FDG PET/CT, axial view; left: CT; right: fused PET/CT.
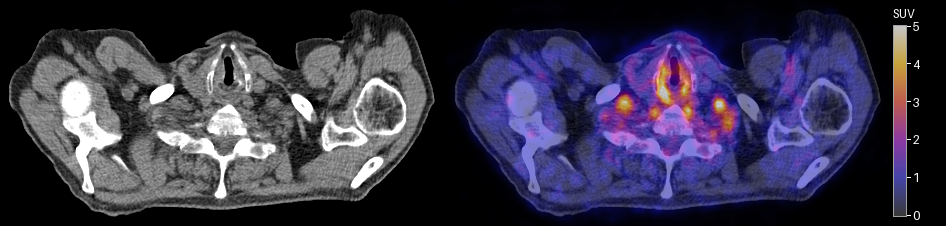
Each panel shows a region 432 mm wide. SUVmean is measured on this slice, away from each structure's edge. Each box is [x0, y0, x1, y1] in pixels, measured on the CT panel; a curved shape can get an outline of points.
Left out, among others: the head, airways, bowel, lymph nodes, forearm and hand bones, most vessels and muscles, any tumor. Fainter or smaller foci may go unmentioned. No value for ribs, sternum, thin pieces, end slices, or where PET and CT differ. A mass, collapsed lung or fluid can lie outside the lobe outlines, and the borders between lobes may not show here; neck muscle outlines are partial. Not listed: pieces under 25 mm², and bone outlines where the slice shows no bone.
The slice passes through the thoracic inlet.
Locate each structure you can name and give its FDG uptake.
On this slice:
Left deep back muscles: [230, 157, 264, 187]; SUVmean 0.9
Right deep back muscles: [181, 156, 215, 184]; SUVmean 0.8
Left clavicle: [292, 94, 312, 120]; SUVmean 0.5
Right clavicle: [150, 84, 173, 104]; SUVmean 1.2
Left humerus: [353, 78, 405, 135]; SUVmean 0.5
Right humerus: [60, 80, 92, 117]; SUVmean 0.8
Left scapula: [322, 119, 368, 150] and [352, 156, 383, 187]; SUVmean 0.8
Right scapula: outline 89,111 93,111 100,127 120,135 119,139 98,150 89,151 91,192 83,189 84,175 76,157 80,139 63,123 64,116 77,118; SUVmean 1.0
Vertebrae (parts of three levels): [217, 105, 238, 115] and [191, 116, 266, 136] and outline 193,139 209,140 217,156 232,156 223,171 226,193 223,196 216,196 222,172 219,159 207,152 181,150 187,140 and [234, 139, 267, 158]; SUVmean 1.6
Right rib: [159, 132, 188, 146]
Left rib: [265, 144, 273, 151]
There is a focus of increased uptake in the lower neck, near the midline (peak above SUV 5, the top of the scale), at [209, 64, 227, 105]. A focus of increased uptake lies in the lower neck, left of the midline, at [268, 98, 285, 129]; peak above SUV 5, the top of the scale. A focus of increased uptake lies in the lower neck, left of the midline, next to the spine, at [237, 103, 246, 119]; peak SUV 4.9 in this picture. There is a focus of increased uptake in the lower neck, right of the midline (peak SUV 4.8 in this picture), at [171, 95, 185, 113]. There is a focus of increased uptake in the lower neck, near the midline (peak SUV 4.7 in this picture), at [232, 65, 243, 97]. A focus of increased uptake lies in the lower neck, right of the midline, next to the spine, at [205, 107, 212, 118]; peak SUV 3.9 in this picture. At the edge of a vertebra, degenerative change or muscle can take up FDG; infection, inflammation or a tumor can look the same.